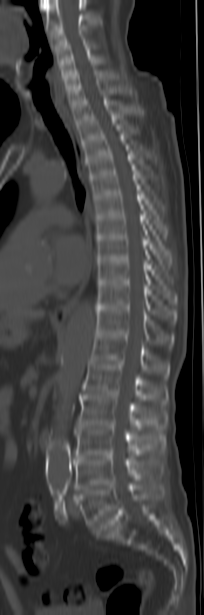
CT, side view through the middle of the spine, bone window.
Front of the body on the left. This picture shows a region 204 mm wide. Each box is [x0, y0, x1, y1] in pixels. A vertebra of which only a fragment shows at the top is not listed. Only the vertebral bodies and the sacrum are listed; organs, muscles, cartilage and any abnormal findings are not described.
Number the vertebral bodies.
Vertebral bodies, top to bottom:
C2: [46, 0, 62, 34] (only partly shown)
C3: [50, 33, 65, 49]
C4: [56, 45, 72, 60]
C5: [61, 60, 75, 74]
C6: [66, 75, 80, 89]
C7: [68, 90, 85, 104]
T1: [73, 105, 92, 121]
T2: [79, 120, 102, 139]
T3: [84, 140, 109, 159]
T4: [89, 158, 114, 176]
T5: [91, 178, 120, 194]
T6: [95, 195, 122, 214]
T7: [97, 215, 126, 239]
T8: [97, 240, 128, 259]
T9: [98, 264, 129, 284]
T10: [98, 285, 129, 309]
T11: [97, 310, 128, 334]
T12: [91, 340, 126, 364]
L1: [84, 365, 121, 394]
L2: [80, 395, 116, 424]
L3: [76, 425, 113, 454]
L4: [75, 460, 114, 489]
L5: [76, 490, 116, 519]
Sacrum and coccyx: [97, 505, 185, 604]